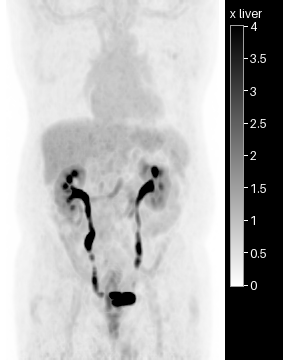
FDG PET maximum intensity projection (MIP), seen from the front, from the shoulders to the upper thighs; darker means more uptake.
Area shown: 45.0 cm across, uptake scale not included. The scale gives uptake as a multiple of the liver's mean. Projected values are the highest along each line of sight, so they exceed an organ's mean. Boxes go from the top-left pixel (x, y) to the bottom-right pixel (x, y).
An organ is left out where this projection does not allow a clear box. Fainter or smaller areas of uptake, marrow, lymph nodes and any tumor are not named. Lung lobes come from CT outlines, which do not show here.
| Structure | Location | Uptake |
|---|---|---|
| heart | (89, 69) to (168, 128) | peak uptake 1.1 times the liver's mean |
| liver | (39, 117) to (139, 188) | projected value about 1.1 x the liver's mean |
| left kidney | (133, 154) to (170, 218) | peak above 4 times the liver's mean, the top of the scale |
| right kidney | (52, 162) to (88, 223) | peak above 4 times the liver's mean, the top of the scale |
| urinary bladder | (91, 277) to (137, 310) | peak above 4 times the liver's mean, the top of the scale |
Further areas of uptake project over the abdomen or pelvis at (77, 187) to (95, 253), (134, 232) to (142, 268), (105, 294) to (112, 310), (91, 267) to (97, 280) and (89, 254) to (94, 260); brightest of these: peak above 4 times the liver's mean, the top of the scale.